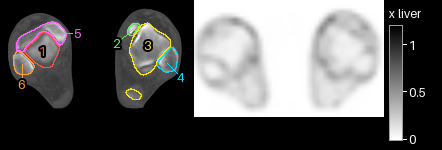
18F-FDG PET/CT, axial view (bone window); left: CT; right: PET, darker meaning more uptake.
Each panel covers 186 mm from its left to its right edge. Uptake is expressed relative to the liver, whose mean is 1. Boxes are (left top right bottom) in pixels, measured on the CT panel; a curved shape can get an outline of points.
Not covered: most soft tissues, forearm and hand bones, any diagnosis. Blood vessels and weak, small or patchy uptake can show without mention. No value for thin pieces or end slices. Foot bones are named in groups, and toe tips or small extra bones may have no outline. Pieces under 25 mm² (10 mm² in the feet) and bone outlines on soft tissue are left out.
The slice passes through the ankles or feet.
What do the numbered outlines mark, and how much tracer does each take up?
1: right tarsal bones, mean uptake 0.1 times the liver's
2: left tibia
3: left tarsal bones, mean uptake 0.1 times the liver's
4: left fibula, mean uptake 0.1 times the liver's
5: right tibia, mean uptake 0.3 times the liver's
6: right fibula, mean uptake 0.2 times the liver's